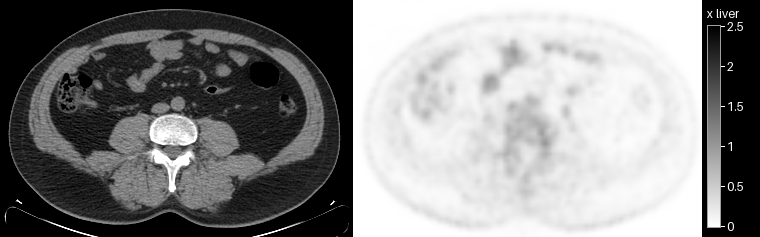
PET/CT with FDG, axial slice; left: CT; right: PET, darker meaning more uptake.
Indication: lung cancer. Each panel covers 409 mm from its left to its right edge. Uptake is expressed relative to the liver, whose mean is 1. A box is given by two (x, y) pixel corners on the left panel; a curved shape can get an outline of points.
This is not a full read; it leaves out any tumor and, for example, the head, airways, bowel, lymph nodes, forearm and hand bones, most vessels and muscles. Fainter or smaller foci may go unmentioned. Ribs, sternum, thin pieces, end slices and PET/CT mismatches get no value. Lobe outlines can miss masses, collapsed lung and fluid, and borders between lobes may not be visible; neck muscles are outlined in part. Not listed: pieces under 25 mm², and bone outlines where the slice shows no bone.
Abdomen.
Anatomy and uptake:
Aorta: (171, 96)-(184, 109)
IVC: (152, 103)-(168, 113)
Left paraspinal muscles: (178, 164)-(230, 208); about 0.2 x liver
Right paraspinal muscles: (113, 163)-(166, 205); about 0.3 x liver
Left psoas muscle: (200, 119)-(234, 154); about 0.2 x liver
Right psoas muscle: (112, 115)-(148, 151); about 0.3 x liver
Vertebrae (parts of two levels): (150, 115)-(196, 145) and (150, 151)-(157, 156) and (186, 152)-(192, 156) and outline (157, 153) (171, 161) (183, 156) (188, 159) (188, 163) (181, 165) (176, 171) (172, 191) (169, 189) (170, 182) (166, 166) (155, 161); about 0.7 x liver